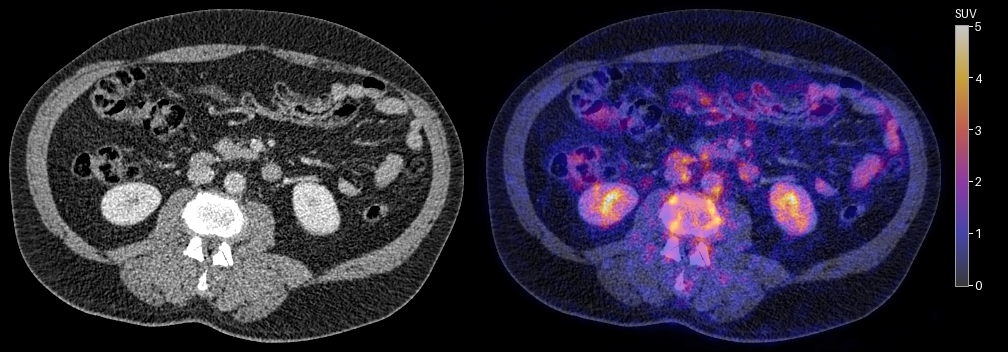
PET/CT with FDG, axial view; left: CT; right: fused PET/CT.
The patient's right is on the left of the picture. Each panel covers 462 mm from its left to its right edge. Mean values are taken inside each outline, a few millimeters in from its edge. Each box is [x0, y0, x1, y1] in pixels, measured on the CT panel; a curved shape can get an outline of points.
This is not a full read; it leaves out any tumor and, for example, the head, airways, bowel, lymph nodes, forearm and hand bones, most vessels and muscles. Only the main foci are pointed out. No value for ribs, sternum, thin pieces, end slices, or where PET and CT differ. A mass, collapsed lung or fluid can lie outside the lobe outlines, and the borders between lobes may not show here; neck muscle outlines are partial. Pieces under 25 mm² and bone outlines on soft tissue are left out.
The slice passes through the abdomen.
Left kidney, [292, 182, 339, 233], SUVmean 2.9. The right kidney is at [101, 182, 160, 224], SUVmean 2.8. Pancreas [215, 138, 256, 158]: SUVmean 1.8. Aorta, [223, 171, 245, 192], SUVmean 2.0. The inferior vena cava is at [188, 165, 213, 183], SUVmean 2.2. The left deep back muscles are at [214, 259, 280, 315], SUVmean 0.9. Right deep back muscles, [126, 248, 197, 301], SUVmean 0.7. The left psoas is at [245, 202, 273, 250], SUVmean 1.0. The right psoas is at [155, 190, 187, 238], SUVmean 1.1. Vertebrae (parts of two levels) at [183, 193, 242, 237] and [185, 236, 200, 255] and [220, 242, 233, 264] and [191, 247, 202, 260] and [214, 251, 227, 264] and [198, 275, 205, 289].
Increased uptake in or close to the left kidney lies at [308, 194, 319, 204]; peak above SUV 5, the top of the scale. On PET there is increased uptake at [125, 192, 139, 212], in or next to the right kidney (peak above SUV 5, the top of the scale).